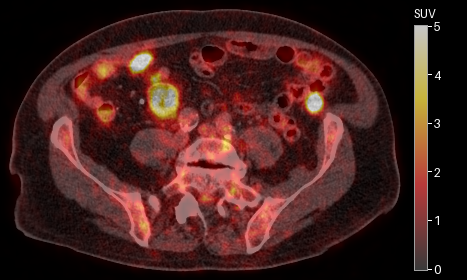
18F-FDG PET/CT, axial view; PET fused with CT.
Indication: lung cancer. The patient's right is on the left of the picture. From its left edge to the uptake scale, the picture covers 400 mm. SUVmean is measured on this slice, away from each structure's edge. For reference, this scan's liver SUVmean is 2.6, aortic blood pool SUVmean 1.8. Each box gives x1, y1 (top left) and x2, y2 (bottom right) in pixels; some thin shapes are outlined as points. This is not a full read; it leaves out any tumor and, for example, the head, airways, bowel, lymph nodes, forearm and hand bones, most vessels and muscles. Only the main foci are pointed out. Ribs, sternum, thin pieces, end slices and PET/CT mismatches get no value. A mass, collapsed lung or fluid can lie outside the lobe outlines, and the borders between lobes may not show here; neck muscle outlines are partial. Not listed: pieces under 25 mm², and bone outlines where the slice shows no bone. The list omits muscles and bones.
The slice passes through the pelvis.
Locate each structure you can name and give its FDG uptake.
| Structure | Location | Uptake |
|---|---|---|
| left iliac artery | x1=216 y1=113 x2=238 y2=138 | mean SUV 2.0, below the liver |
| right iliac artery | x1=179 y1=107 x2=198 y2=132 | mean SUV 1.6, below the liver |
| left common iliac vein | x1=199 y1=122 x2=221 y2=137 | - |
| right common iliac vein | x1=174 y1=132 x2=188 y2=148 | - |
There is also increased uptake at x1=152 y1=87 x2=175 y2=112, x1=131 y1=54 x2=150 y2=71 and x1=307 y1=93 x2=322 y2=111 (brightest of these: peak above the display maximum of SUV 5), outside the named organs.